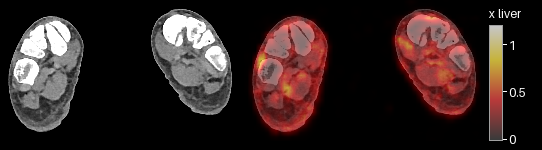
18F-FDG PET/CT, axial view; CT on the left, PET fused with CT on the right.
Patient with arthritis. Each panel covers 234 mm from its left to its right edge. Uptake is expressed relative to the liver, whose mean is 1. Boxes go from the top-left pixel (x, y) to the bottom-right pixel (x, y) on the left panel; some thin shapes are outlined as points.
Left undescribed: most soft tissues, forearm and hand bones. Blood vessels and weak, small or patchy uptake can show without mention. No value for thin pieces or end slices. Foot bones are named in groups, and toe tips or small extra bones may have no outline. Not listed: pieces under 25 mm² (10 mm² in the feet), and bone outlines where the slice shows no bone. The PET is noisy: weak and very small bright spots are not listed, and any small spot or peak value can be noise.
The slice passes through the ankles or feet.
The left tarsal and metatarsal bones are at (163, 15) to (225, 71), about 0.2 x liver. Right tarsal and metatarsal bones, (14, 21) to (68, 84), about 0.1 x liver.